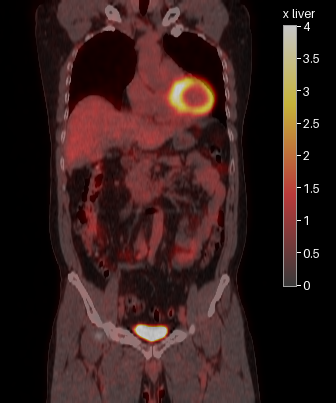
[18F]FDG PET/CT, coronal slice; fused image.
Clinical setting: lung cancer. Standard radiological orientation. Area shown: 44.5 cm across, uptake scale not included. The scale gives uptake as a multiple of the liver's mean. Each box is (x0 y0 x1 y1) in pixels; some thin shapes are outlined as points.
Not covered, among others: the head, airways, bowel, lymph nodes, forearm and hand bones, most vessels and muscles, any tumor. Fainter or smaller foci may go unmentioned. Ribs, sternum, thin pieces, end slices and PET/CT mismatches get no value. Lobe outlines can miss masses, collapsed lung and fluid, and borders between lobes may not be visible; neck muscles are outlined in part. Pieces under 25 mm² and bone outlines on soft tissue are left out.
The plane lies in the middle of the trunk.
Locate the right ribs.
At (101 25 113 30) and (85 34 91 40) and (73 50 76 55) and (67 62 71 71) and (66 78 70 86) and (65 94 68 102) and (64 109 67 118) and (61 131 64 143) and (61 159 63 168).
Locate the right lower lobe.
At (69 91 87 111).
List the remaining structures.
Left external iliac artery: (180 306 184 311)
Right iliac artery: (119 297 122 302)
Right clavicle: (106 6 119 21)
Aorta: (138 44 163 90) and (150 212 163 243); mean uptake 0.7 times the liver's
Myocardium: (165 78 212 121); mean uptake 2.7 times the liver's
Right iliac vein: (118 303 123 318)
Left iliopsoas: (186 278 219 355); mean uptake 0.3 times the liver's
Right gluteus medius: (61 297 70 321)
Left clavicle: (163 6 178 24); mean uptake 0.2 times the liver's
Right thyroid lobe: (131 0 138 11)
Left common iliac artery: (148 244 157 265)
Left ilium: outline 222,275 227,275 229,280 223,287 221,296 215,300 212,315 208,315 208,309 215,299
Right middle lobe: (70 72 132 108); mean uptake 0.3 times the liver's
Left ribs: (173 25 185 36) and (198 34 204 40) and (217 50 221 55) and (222 62 226 68) and (223 75 227 83) and (225 91 229 99) and (225 106 229 118) and (228 128 232 140) and (230 159 234 171)
Right ilium, acetabulum and pubic bone: outline 71,272 77,275 83,290 86,291 94,311 97,312 100,324 105,325 106,322 110,322 115,328 129,331 133,337 136,337 137,341 146,344 147,347 151,347 149,358 146,358 140,349 131,346 130,343 119,343 118,340 110,340 104,328 98,327 94,321 91,321 87,315 87,306 78,287 68,280 68,275; mean uptake 0.4 times the liver's
Left thyroid lobe: (147 0 157 11)
Left upper lobe: outline 165,34 168,37 169,34 172,37 178,37 179,34 196,34 197,37 201,37 205,44 210,44 211,47 214,47 218,61 221,62 224,121 218,115 214,115 213,109 216,105 217,94 213,84 206,77 201,77 200,74 192,74 188,68 178,65 178,62 172,58 171,53 165,49; mean uptake 0.2 times the liver's
Pancreas: (125 159 151 190) and (162 156 180 165); mean uptake 0.7 times the liver's
Right iliopsoas: (84 281 116 321) and (82 344 99 361); mean uptake 0.4 times the liver's
Right upper lobe: (72 31 135 77); mean uptake 0.2 times the liver's
Right femur: (95 331 102 340)
Inferior vena cava: (134 228 144 249)
Portal and splenic vein: (125 144 130 149) and (149 162 151 165)
Stomach: (172 131 194 149); mean uptake 0.4 times the liver's
Left pubic bone: outline 173,331 184,331 183,340 178,340 177,343 170,343 160,353 159,358 156,358 153,355 153,347 155,344 160,344 161,341 166,341; mean uptake 0.4 times the liver's
Right atrium: (125 75 153 115); mean uptake 0.8 times the liver's
Right common iliac artery: (137 250 146 258)
Left external iliac or femoral vein: (178 312 185 324)
Right ventricle: (151 94 174 121); mean uptake 0.7 times the liver's
Right gluteus minimus: (71 287 83 318); mean uptake 0.3 times the liver's
Left ventricle: (178 84 207 115); mean uptake 1.6 times the liver's
Main pulmonary artery: (160 59 183 83); mean uptake 0.7 times the liver's
Urinary bladder: (133 325 166 340); peak over 4 x liver, where the scale ends
Left acetabulum and superior pubic ramus: (189 325 193 333)
Liver: (64 97 182 174); here 0.9 times the whole liver's mean